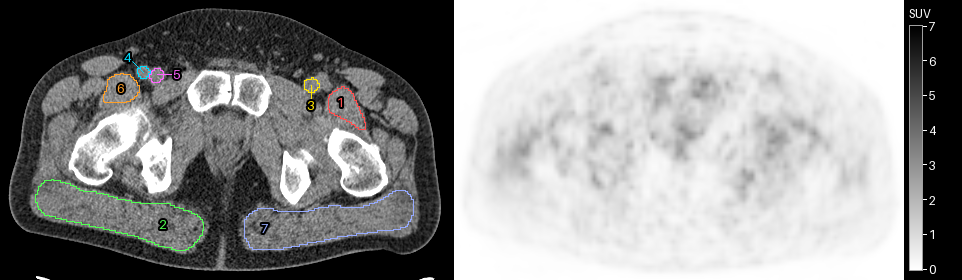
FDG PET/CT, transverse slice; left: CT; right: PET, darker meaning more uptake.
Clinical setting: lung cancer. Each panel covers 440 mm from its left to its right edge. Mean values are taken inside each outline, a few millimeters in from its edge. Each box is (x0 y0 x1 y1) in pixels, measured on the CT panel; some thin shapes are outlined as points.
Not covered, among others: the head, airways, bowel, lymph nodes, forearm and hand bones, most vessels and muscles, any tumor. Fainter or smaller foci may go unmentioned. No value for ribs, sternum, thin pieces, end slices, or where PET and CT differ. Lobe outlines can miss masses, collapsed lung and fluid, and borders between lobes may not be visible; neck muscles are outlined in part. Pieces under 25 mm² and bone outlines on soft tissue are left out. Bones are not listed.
The slice passes through the pelvis.
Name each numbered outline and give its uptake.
1: left iliopsoas muscle, mean SUV 0.8
2: right gluteus maximus, mean SUV 0.6
3: left femoral vein
4: right femoral artery
5: right femoral vein
6: right iliopsoas muscle, mean SUV 0.7
7: left gluteus maximus, mean SUV 0.6
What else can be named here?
Left femoral artery: (321 79 327 87)